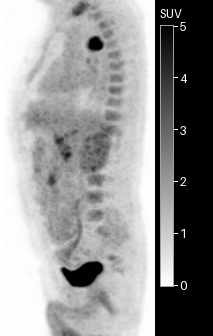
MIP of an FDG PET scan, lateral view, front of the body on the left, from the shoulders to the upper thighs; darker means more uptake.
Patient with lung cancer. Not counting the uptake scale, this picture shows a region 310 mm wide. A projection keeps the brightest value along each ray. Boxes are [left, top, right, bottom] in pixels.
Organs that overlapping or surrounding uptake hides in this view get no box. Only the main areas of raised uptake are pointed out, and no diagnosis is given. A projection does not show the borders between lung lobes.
Organs that stand out:
Heart: [35, 59, 96, 104]; peak SUV 2.4 in this picture
Pancreas: [52, 127, 85, 165]; projected value about SUV 3.0
Urinary bladder: [60, 259, 104, 288]; peak over SUV 5, where the scale ends
Kidney region: [81, 128, 112, 179]; peak SUV 4.0 in this picture
Focal uptake at the level of the chest, at [86, 35, 104, 52]: peak over SUV 5, where the scale ends. A focus of increased uptake lies at the level of the lower neck or upper chest, at [71, 1, 89, 17]; peak SUV 4.1 in this picture.